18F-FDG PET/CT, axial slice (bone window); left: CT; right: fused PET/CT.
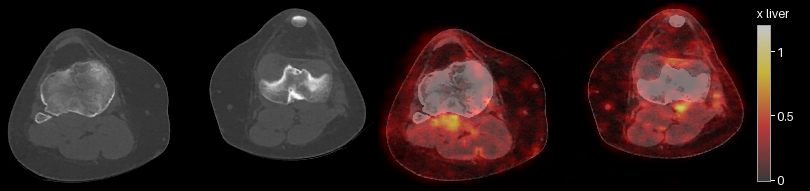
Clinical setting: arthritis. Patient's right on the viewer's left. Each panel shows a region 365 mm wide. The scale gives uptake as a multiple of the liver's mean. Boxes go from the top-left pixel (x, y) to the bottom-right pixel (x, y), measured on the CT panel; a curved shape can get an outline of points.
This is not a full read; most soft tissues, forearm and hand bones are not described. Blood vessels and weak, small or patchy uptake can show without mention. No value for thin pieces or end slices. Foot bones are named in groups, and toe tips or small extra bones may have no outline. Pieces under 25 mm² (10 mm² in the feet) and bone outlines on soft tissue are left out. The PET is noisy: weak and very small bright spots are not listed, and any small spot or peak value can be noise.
Knee region.
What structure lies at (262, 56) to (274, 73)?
Left femur.
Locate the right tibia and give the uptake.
At (39, 60) to (115, 116); about 0.1 x liver.
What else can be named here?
Right fibula: (35, 111) to (52, 122)
Left tibia: (259, 59) to (332, 104); about 0.1 x liver
Left kneecap: (291, 14) to (306, 25)